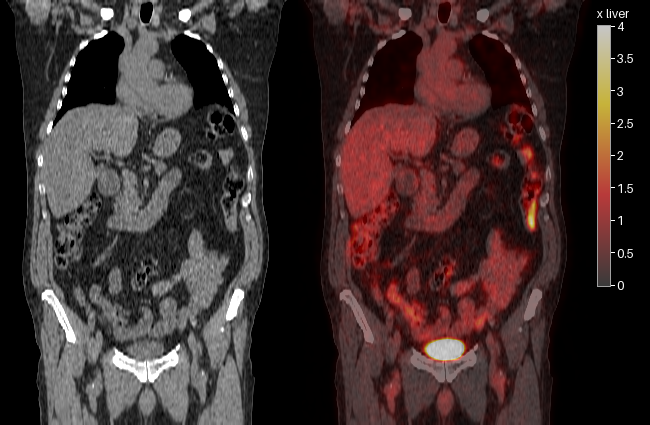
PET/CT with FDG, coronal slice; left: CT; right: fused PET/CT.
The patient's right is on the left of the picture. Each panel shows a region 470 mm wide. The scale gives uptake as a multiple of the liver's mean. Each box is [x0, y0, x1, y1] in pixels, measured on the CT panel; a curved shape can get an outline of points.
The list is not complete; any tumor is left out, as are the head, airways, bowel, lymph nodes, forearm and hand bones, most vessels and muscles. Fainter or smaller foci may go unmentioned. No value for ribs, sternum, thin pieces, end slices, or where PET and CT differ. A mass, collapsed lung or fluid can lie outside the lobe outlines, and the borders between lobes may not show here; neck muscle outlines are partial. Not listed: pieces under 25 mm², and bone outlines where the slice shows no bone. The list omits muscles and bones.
The plane lies in the middle of the trunk.
| Structure | Location | Uptake |
|---|---|---|
| urinary bladder | [128, 341, 163, 358] | peak over 4 x liver, where the scale ends |
| liver | [43, 103, 137, 218] | here 1.0 times the whole liver's mean |
| right lower lobe | outline 66,97 76,97 77,100 87,100 87,102 78,102 77,105 69,105 68,108 65,108 64,111 60,112 59,118 57,118 56,121 57,116 59,115 61,106 63,105 | - |
| right middle lobe | [67, 78, 115, 102] | mean uptake 0.3 times the liver's |
| left upper lobe | [172, 37, 232, 111] | mean uptake 0.3 times the liver's |
| right upper lobe | [70, 34, 123, 80] | mean uptake 0.2 times the liver's |
| pancreas | [116, 181, 139, 215] and [151, 159, 166, 174] | mean uptake 0.8 times the liver's |
| stomach | [154, 128, 180, 158] | mean uptake 0.7 times the liver's |
| left thyroid lobe | [151, 6, 158, 27] | - |
| right thyroid lobe | [132, 0, 139, 18] | - |
| myocardium | outline 163,81 183,81 184,84 190,87 192,102 185,115 178,115 177,118 161,118 160,115 155,115 151,103 156,106 159,112 176,112 177,109 184,105 186,99 181,86 160,86 | - |
| right atrium | [115, 78, 149, 111] | mean uptake 0.7 times the liver's |
| left ventricle | [150, 87, 185, 111] | mean uptake 0.7 times the liver's |
| aorta | [124, 41, 157, 93] | mean uptake 0.8 times the liver's |
| left external iliac artery | [191, 319, 196, 327] | - |
| left femoral artery | [200, 372, 204, 377] | - |
| right external iliac artery | [88, 312, 94, 330] | - |
| left external iliac or femoral vein | [188, 331, 196, 374] | - |
| right external iliac or femoral vein | [95, 331, 102, 349] | - |
| inferior vena cava | [124, 106, 136, 118] | - |
| portal and splenic vein | [121, 169, 136, 183] and [142, 166, 150, 171] and [105, 150, 109, 158] | - |
| pulmonary artery | [148, 59, 163, 77] | mean uptake 0.8 times the liver's |
There is also increased uptake at [230, 200, 237, 227] (peak uptake 3.8 times the liver's mean), outside the named organs.